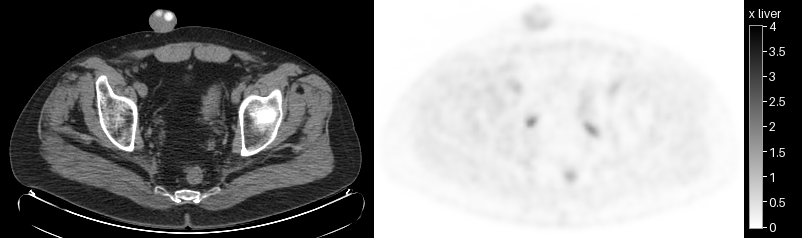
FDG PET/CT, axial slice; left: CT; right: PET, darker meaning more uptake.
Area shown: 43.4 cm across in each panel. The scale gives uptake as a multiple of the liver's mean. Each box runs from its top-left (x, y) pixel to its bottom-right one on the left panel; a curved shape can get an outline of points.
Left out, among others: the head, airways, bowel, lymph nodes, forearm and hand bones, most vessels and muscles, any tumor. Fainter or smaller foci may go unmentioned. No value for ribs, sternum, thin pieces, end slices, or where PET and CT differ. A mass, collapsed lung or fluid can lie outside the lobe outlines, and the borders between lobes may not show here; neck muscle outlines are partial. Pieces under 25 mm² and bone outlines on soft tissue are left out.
Pelvic level.
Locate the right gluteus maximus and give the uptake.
Outline (48, 137) (132, 173) (161, 200) (160, 204) (143, 205) (109, 189) (59, 173) (43, 156) (42, 144); mean uptake 0.3 times the liver's.
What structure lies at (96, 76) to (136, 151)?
Right ilium, mean uptake 0.4 times the liver's.
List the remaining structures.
Right external iliac vein: (136, 84) to (146, 97)
Left external iliac or femoral artery: (239, 82) to (245, 90)
Right gluteus minimus: (78, 78) to (105, 140); mean uptake 0.4 times the liver's
Sacrum: (155, 187) to (219, 202)
Left gluteus maximus: outline (321, 143) (327, 146) (331, 157) (330, 167) (325, 173) (263, 190) (234, 205) (212, 206) (209, 203) (239, 177) (260, 168) (290, 161); mean uptake 0.2 times the liver's
Right gluteus medius: (45, 84) to (80, 139); mean uptake 0.3 times the liver's
Right external iliac artery: (133, 82) to (138, 87)
Left external iliac or femoral vein: (231, 88) to (240, 103)
Right iliopsoas: (94, 63) to (134, 98); mean uptake 0.4 times the liver's
Left ilium and acetabulum: (239, 90) to (282, 155); mean uptake 0.2 times the liver's
Left iliopsoas: (247, 68) to (288, 94); mean uptake 0.3 times the liver's
Left gluteus medius: (291, 91) to (327, 153); mean uptake 0.3 times the liver's
Left gluteus minimus: (275, 89) to (303, 145); mean uptake 0.3 times the liver's